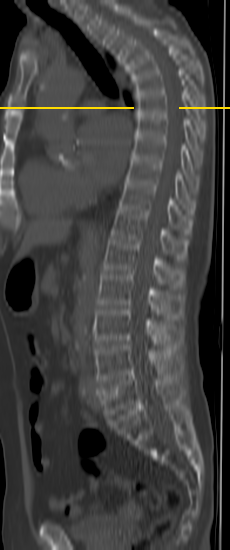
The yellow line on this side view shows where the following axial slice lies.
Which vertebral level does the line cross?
Level: T7.
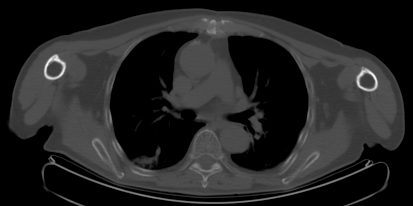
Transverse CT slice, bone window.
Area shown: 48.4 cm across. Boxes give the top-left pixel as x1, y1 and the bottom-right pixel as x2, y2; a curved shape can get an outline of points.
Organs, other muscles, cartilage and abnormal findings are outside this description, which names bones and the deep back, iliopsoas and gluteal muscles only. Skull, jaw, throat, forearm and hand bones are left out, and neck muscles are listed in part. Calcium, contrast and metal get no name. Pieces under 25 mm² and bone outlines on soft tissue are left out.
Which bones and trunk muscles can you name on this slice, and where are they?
Part of T6 at x1=202 y1=179 x2=206 y2=186. T7 vertebra: x1=192 y1=130 x2=221 y2=159 and x1=189 y1=164 x2=221 y2=178. Part of T8: x1=213 y1=163 x2=218 y2=166. Left 3rd rib: x1=293 y1=55 x2=303 y2=70. Left 4th rib at x1=306 y1=82 x2=312 y2=94. Left 5th rib at x1=307 y1=111 x2=313 y2=124. Left 6th rib: x1=298 y1=133 x2=306 y2=145. Left 7th rib at x1=279 y1=154 x2=296 y2=174. The right 3rd rib is at x1=122 y1=41 x2=138 y2=58. Right 4th rib at x1=106 y1=75 x2=114 y2=93. Right 5th rib at x1=105 y1=111 x2=110 y2=128. The right 6th rib is at x1=113 y1=141 x2=122 y2=157. The right 7th rib is at x1=132 y1=167 x2=153 y2=175. Sternum at x1=199 y1=18 x2=229 y2=35. Left humerus: x1=355 y1=67 x2=377 y2=91. The right humerus is at x1=44 y1=54 x2=66 y2=79. Left scapula at outline 314,150 319,151 318,156 309,165 298,171 291,179 284,183 282,180 291,175. The right scapula is at outline 95,136 101,139 114,167 123,173 121,177 102,159 93,146 92,139. Left deep back muscles: x1=210 y1=174 x2=241 y2=187. Right deep back muscles at x1=173 y1=172 x2=200 y2=185.